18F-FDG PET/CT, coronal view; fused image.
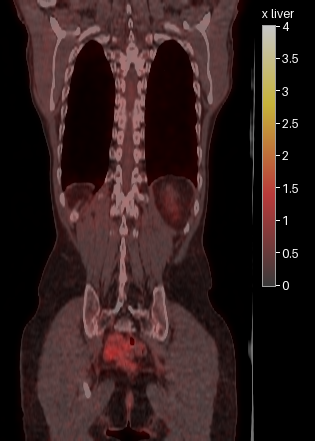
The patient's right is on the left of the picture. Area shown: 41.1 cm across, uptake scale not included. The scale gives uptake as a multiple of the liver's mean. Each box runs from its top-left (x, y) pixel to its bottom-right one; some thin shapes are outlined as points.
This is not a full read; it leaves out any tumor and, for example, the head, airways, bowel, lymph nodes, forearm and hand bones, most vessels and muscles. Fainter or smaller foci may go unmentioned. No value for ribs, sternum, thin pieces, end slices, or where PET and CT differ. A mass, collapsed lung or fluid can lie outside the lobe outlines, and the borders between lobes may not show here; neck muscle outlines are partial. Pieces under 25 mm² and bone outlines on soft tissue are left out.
The plane lies in the back part of the trunk.
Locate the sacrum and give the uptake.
Outline (120, 294) (124, 294) (125, 297) (121, 306) (118, 307) (115, 315) (106, 322) (103, 331) (100, 334) (95, 334) (96, 319) (100, 318) (103, 310) (115, 309) and (129, 307) to (153, 334) and (114, 319) to (134, 331); mean uptake 0.4 times the liver's.
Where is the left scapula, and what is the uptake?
Outline (206, 13) (209, 13) (205, 37) (208, 41) (211, 102) (208, 99) (210, 84) (207, 74) (206, 41) (200, 30) (185, 30) (183, 27) (183, 22) (187, 22) (190, 28) (193, 25) (197, 25) (198, 22) (202, 21); mean uptake 0.3 times the liver's.
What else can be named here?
Left kidney: (168, 188) to (172, 193)
Right deep back muscles: (78, 203) to (118, 302) and (109, 3) to (127, 49); mean uptake 0.3 times the liver's
Right upper lobe: (75, 44) to (104, 71); mean uptake 0.2 times the liver's
Right lower lobe: (62, 63) to (114, 190); mean uptake 0.1 times the liver's
Vertebrae (parts of 17 levels): (127, 3) to (130, 12) and (128, 19) to (132, 27) and (129, 31) to (134, 43) and (146, 34) to (151, 43) and (113, 38) to (115, 43) and (126, 44) to (137, 52) and (113, 50) to (148, 65) and (135, 63) to (143, 74) and (117, 66) to (128, 74) and (121, 81) to (124, 90) and (138, 81) to (140, 96) and (118, 97) to (125, 115) and (133, 100) to (140, 115) and (118, 116) to (126, 127) and (132, 116) to (139, 127) and (117, 131) to (123, 143) and (133, 131) to (139, 143) and (116, 147) to (121, 159) and (133, 150) to (138, 162) and (113, 166) to (121, 180) and (132, 169) to (138, 180) and (111, 185) to (148, 215) and (111, 206) to (113, 215) and (134, 206) to (137, 218) and (119, 216) to (126, 234) and (120, 238) to (124, 255) and (120, 256) to (125, 277) and (119, 278) to (125, 290)
Right ribs: (80, 28) to (99, 40) and (96, 38) to (107, 43) and (69, 47) to (81, 62) and (105, 50) to (112, 58) and (111, 63) to (116, 71) and (65, 66) to (72, 80) and (115, 78) to (119, 90) and (62, 88) to (68, 99) and (116, 94) to (119, 105) and (62, 106) to (66, 118) and (114, 109) to (118, 121) and (59, 125) to (63, 137) and (113, 128) to (116, 140) and (58, 144) to (61, 155) and (110, 147) to (115, 159) and (57, 169) to (60, 180) and (105, 172) to (112, 180) and (60, 194) to (63, 205) and (70, 210) to (77, 221)
Right gluteus maximus: (40, 300) to (110, 440); mean uptake 0.3 times the liver's
Right ilium: (83, 285) to (99, 337); mean uptake 0.4 times the liver's
Left lower lobe: (145, 41) to (195, 184); mean uptake 0.2 times the liver's
Left ribs: (165, 25) to (177, 30) and (154, 34) to (169, 40) and (179, 41) to (192, 55) and (149, 50) to (155, 58) and (191, 63) to (197, 74) and (145, 63) to (150, 71) and (142, 78) to (146, 90) and (193, 81) to (199, 96) and (141, 94) to (144, 105) and (195, 103) to (200, 118) and (141, 113) to (143, 121) and (195, 125) to (199, 137) and (141, 128) to (143, 140) and (197, 147) to (200, 162) and (141, 150) to (144, 159) and (198, 175) to (201, 187) and (141, 175) to (145, 180) and (195, 200) to (198, 215) and (185, 225) to (188, 234)
Left gluteus maximus: (149, 307) to (216, 440); mean uptake 0.3 times the liver's
Right ischium: (83, 382) to (90, 396)
Left deep back muscles: (127, 210) to (166, 299) and (133, 0) to (151, 46); mean uptake 0.3 times the liver's
Left ilium: (152, 285) to (167, 340); mean uptake 0.4 times the liver's
Left gluteus medius: (169, 300) to (173, 306)
Right scapula: outline (51, 16) (58, 22) (62, 31) (76, 31) (77, 28) (79, 31) (78, 37) (64, 37) (55, 50) (54, 87) (52, 91) (53, 108) (50, 108) (50, 103) (53, 83) (53, 56) (57, 38) (51, 24) and (38, 0) to (55, 8); mean uptake 0.4 times the liver's